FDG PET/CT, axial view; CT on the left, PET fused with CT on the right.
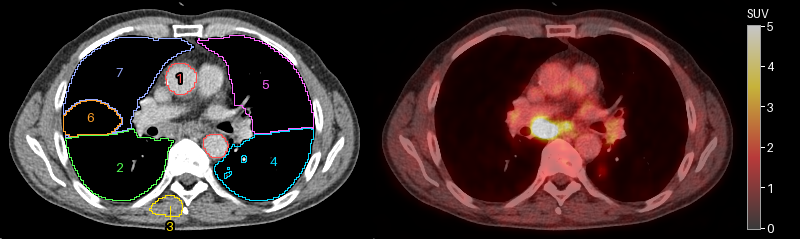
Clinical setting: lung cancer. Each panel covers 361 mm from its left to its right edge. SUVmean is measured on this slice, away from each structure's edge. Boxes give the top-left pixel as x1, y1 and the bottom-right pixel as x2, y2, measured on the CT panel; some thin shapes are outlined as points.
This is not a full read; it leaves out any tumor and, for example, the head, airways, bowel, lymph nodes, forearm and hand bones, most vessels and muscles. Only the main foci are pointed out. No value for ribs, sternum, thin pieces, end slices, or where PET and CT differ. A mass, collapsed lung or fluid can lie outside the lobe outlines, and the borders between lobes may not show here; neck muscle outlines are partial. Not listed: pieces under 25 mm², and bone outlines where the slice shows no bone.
Thoracic level.
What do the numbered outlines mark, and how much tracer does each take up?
1: aorta, mean SUV 1.7
2: lower lobe of the right lung, mean SUV 0.5
3: right paraspinal muscles, mean SUV 0.8
4: lower lobe of the left lung, mean SUV 0.4
5: upper lobe of the left lung, mean SUV 0.4
6: middle lobe of the right lung
7: upper lobe of the right lung, mean SUV 0.3
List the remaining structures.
Pulmonary artery: x1=138 y1=103 x2=187 y2=127 and x1=198 y1=63 x2=222 y2=97 and x1=238 y1=123 x2=251 y2=139; mean SUV 1.7
Left paraspinal muscles: x1=192 y1=194 x2=230 y2=217; mean SUV 0.8
Left scapula: x1=323 y1=138 x2=343 y2=170
Right scapula: outline 28,136 39,144 52,172 64,184 59,183 51,176 44,160 28,143
Sternum: x1=172 y1=25 x2=202 y2=36
Vertebrae (parts of two levels): x1=167 y1=140 x2=208 y2=176 and x1=172 y1=182 x2=182 y2=188 and x1=193 y1=182 x2=206 y2=188 and x1=170 y1=186 x2=206 y2=204
Right ribs: x1=80 y1=28 x2=128 y2=59 and x1=55 y1=83 x2=65 y2=110 and x1=55 y1=134 x2=67 y2=165 and outline 166,170 170,173 171,180 161,192 142,205 134,205 161,183 and x1=74 y1=183 x2=102 y2=207
Left ribs: x1=262 y1=37 x2=296 y2=65 and x1=314 y1=101 x2=322 y2=131 and x1=305 y1=154 x2=319 y2=180 and x1=205 y1=169 x2=233 y2=202 and x1=265 y1=191 x2=296 y2=211
Focal uptake in the chest, near the midline, next to the pulmonary artery and the lower lobe of the right lung, at x1=157 y1=118 x2=198 y2=139: peak above the display maximum of SUV 5.